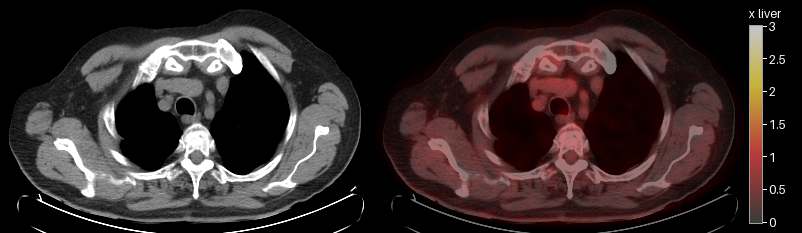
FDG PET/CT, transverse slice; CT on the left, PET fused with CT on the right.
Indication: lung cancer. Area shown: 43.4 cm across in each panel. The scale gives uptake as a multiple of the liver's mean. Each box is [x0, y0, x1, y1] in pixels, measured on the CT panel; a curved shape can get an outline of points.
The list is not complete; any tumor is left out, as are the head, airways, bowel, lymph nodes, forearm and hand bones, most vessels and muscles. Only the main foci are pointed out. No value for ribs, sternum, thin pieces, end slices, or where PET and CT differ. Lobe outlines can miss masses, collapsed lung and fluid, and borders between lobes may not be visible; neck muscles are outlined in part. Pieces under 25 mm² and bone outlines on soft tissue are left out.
The slice passes through the chest.
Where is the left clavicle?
At [208, 59, 222, 71].
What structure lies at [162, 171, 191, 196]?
Right paraspinal muscles, about 0.3 x liver.
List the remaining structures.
Upper lobe of the right lung: [116, 83, 181, 168]; about 0.2 x liver
Left ribs: outline 253,49 258,51 268,61 279,81 269,73 and [228, 53, 242, 73] and [286, 113, 295, 140] and outline 280,154 277,163 256,179 227,180 218,168 221,166 235,175 248,175 265,167
Right scapula: outline 59,138 70,139 83,163 92,171 108,173 118,181 127,176 133,182 113,181 108,176 96,176 92,185 93,194 84,194 82,191 87,185 86,177 70,153 57,148 55,141; about 0.4 x liver
Upper lobe of the left lung: [211, 54, 288, 174]; about 0.2 x liver
Vertebrae (parts of three levels): [183, 124, 208, 140] and [185, 139, 208, 156] and outline 186,159 194,165 205,162 212,164 198,179 197,197 193,196 192,177 181,164 and [167, 170, 179, 178] and [212, 171, 224, 182]; about 0.5 x liver
Sternum: [168, 40, 217, 61]
Right clavicle: [164, 58, 181, 71]
Left scapula: outline 317,126 327,127 328,131 317,137 313,153 297,165 291,177 294,185 274,185 265,189 270,183 284,180 293,171 296,164 312,151
Right ribs: [133, 63, 156, 88] and [104, 107, 114, 136] and [178, 140, 183, 149] and [112, 151, 126, 164] and outline 172,164 173,165 167,173 161,177 146,179 139,178 134,174 153,173
Left paraspinal muscles: [201, 173, 225, 195]; about 0.3 x liver